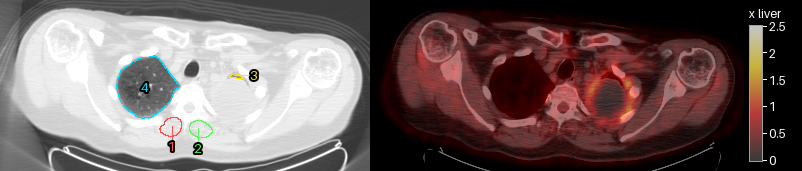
[18F]FDG PET/CT, axial slice (lung window); left: CT; right: fused PET/CT.
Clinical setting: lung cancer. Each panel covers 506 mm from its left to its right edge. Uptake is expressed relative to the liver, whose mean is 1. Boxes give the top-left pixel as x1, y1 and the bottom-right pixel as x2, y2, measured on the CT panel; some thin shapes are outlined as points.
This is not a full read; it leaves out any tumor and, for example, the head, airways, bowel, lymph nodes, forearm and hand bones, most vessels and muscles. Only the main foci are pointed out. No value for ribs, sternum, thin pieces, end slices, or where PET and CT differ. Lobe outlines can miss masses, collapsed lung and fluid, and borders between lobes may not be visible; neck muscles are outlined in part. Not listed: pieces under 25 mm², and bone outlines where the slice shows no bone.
Level of the thoracic inlet.
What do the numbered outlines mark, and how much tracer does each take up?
1: right deep back muscles, mean uptake 0.5 times the liver's
2: left deep back muscles, mean uptake 0.5 times the liver's
3: left upper lobe
4: right upper lobe, mean uptake 0.3 times the liver's
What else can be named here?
Left clavicle: x1=207 y1=34 x2=245 y2=47; mean uptake 0.6 times the liver's
Right clavicle: x1=154 y1=27 x2=187 y2=46; mean uptake 0.5 times the liver's
Left humerus: x1=302 y1=48 x2=340 y2=87; mean uptake 0.3 times the liver's
Right humerus: x1=45 y1=20 x2=82 y2=62; mean uptake 0.4 times the liver's
Left scapula: outline 291,51 296,51 297,63 310,82 311,90 289,106 269,129 248,140 250,135 269,125 280,115 286,105 295,63; mean uptake 0.4 times the liver's
Right scapula: outline 90,30 101,33 102,41 90,53 87,85 94,103 111,121 119,125 118,129 101,116 67,69 67,64 84,47; mean uptake 0.5 times the liver's
Vertebrae (parts of two levels): x1=178 y1=84 x2=203 y2=99 and x1=172 y1=98 x2=210 y2=127
Right ribs: x1=140 y1=48 x2=156 y2=56 and x1=119 y1=56 x2=131 y2=65 and x1=109 y1=86 x2=116 y2=99 and x1=171 y1=95 x2=177 y2=102 and x1=128 y1=118 x2=160 y2=126
Left ribs: x1=238 y1=66 x2=250 y2=78 and x1=255 y1=87 x2=264 y2=97 and x1=204 y1=101 x2=216 y2=115 and x1=245 y1=111 x2=259 y2=122